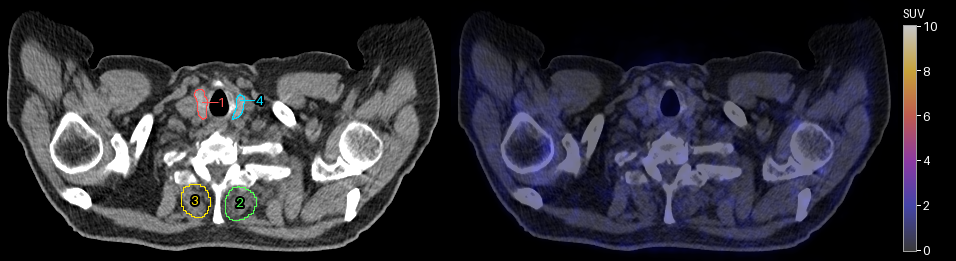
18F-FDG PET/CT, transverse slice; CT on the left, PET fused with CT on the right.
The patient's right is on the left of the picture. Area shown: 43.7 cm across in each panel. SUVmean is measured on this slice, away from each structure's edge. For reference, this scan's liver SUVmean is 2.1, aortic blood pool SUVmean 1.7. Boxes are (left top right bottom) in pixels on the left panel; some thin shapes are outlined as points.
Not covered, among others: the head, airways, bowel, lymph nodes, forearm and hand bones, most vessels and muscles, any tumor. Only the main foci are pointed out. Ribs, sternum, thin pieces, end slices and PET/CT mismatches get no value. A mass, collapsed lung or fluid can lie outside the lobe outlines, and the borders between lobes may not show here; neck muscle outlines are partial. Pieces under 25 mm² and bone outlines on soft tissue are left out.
Level of the thoracic inlet.
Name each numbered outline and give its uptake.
1: right thyroid lobe
2: left deep back muscles, SUVmean 0.6
3: right deep back muscles, SUVmean 0.6
4: left thyroid lobe
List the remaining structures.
Left clavicle: (273 101 294 127); SUVmean 0.2
Right clavicle: (131 114 152 166); SUVmean 0.2
Left humerus: (339 122 383 170); SUVmean 0.6
Right humerus: (50 111 102 173); SUVmean 0.8
Left scapula: (312 156 362 181) and (345 188 359 220); SUVmean 0.8
Right scapula: (93 134 132 176) and (63 187 90 209); SUVmean 0.7
Vertebrae (parts of three levels): (201 133 231 147) and (187 146 235 181) and outline 235,165 239,171 248,172 255,180 254,184 247,187 232,184 231,178 226,179 225,187 218,197 221,222 213,222 216,199 213,185 221,185 229,169 and (175 172 194 184); SUVmean 0.7
Right rib: (165 151 189 165)
Left ribs: (243 143 280 154) and (243 164 290 179)